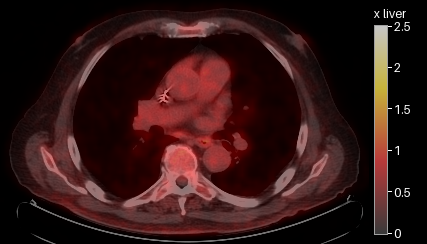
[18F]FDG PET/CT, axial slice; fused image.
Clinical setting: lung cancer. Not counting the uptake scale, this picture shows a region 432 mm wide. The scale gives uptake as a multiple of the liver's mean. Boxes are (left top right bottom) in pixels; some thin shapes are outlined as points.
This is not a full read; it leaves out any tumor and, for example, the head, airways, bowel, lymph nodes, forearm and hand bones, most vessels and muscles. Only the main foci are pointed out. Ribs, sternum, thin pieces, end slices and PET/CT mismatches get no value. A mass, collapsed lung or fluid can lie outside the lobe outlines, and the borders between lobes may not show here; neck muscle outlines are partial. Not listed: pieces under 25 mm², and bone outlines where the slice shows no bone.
Thoracic level.
[{"structure": "left lower lobe", "location": "(211 132 296 195) and (224 143 233 151)", "uptake": "mean uptake 0.2 times the liver's"}, {"structure": "right lower lobe", "location": "(76 127 174 195)", "uptake": "mean uptake 0.2 times the liver's"}, {"structure": "right middle lobe", "location": "(105 112 136 126)"}, {"structure": "left upper lobe", "location": "(205 34 300 139)", "uptake": "mean uptake 0.2 times the liver's"}, {"structure": "right upper lobe", "location": "(74 36 197 137)", "uptake": "mean uptake 0.1 times the liver's"}, {"structure": "aorta", "location": "(166 66 197 97) and (203 145 230 171)", "uptake": "mean uptake 0.7 times the liver's"}, {"structure": "pulmonary artery", "location": "(197 60 228 100) and (141 104 192 126) and (237 140 246 149)", "uptake": "mean uptake 0.7 times the liver's"}, {"structure": "left deep back muscles", "location": "(186 196 215 213)", "uptake": "mean uptake 0.3 times the liver's"}, {"structure": "right deep back muscles", "location": "(149 196 177 214)", "uptake": "mean uptake 0.4 times the liver's"}, {"structure": "left scapula", "location": "outline 325,155 327,156 325,163 317,175 309,178 290,193 283,194 296,184 303,182 310,175 313,166"}, {"structure": "right scapula", "location": "outline 41,148 51,156 57,169 71,184 86,191 81,192 75,189 59,174 50,170 44,162"}, {"structure": "sternum", "location": "(173 23 205 37)"}, {"structure": "vertebrae (parts of two levels)", "location": "(153 146 211 201) and (179 196 185 213)", "uptake": "mean uptake 0.7 times the liver's"}, {"structure": "right ribs", "location": "outline 104,47 106,47 105,51 93,65 82,86 78,89 85,70 94,56 and (68 137 79 169) and outline 163,168 167,174 166,181 150,199 130,206 125,205 128,200 140,195 157,182 162,175 and (86 181 107 201)"}, {"structure": "left ribs", "location": "(265 43 292 78) and (297 125 307 154) and (274 170 293 193) and outline 198,171 223,192 238,198 252,199 254,205 242,206 215,196 199,181"}]